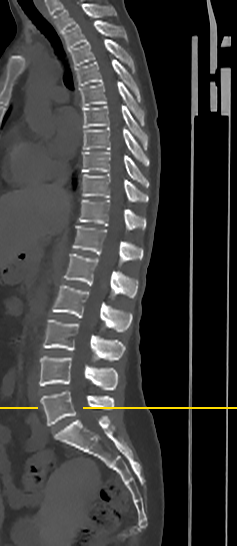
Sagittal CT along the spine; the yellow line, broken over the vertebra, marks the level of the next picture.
The slice is at L5.
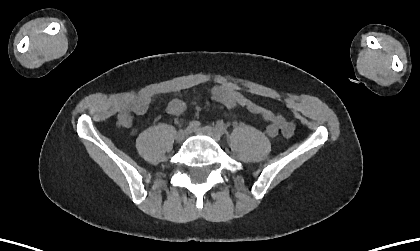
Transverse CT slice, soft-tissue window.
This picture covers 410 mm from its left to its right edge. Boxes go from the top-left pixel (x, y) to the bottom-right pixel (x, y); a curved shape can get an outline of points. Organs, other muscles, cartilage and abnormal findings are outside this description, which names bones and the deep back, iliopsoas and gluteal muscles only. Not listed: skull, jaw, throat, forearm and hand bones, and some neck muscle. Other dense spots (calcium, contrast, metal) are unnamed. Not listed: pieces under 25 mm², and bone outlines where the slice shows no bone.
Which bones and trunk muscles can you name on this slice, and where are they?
| Structure | Location |
|---|---|
| L5 vertebra | (171, 136) to (240, 170) and outline (213, 171) (220, 173) (223, 183) (216, 183) (203, 193) (201, 207) (196, 204) (198, 197) (195, 193) (186, 187) (174, 186) (174, 182) (182, 174) (186, 174) (191, 185) (197, 187) (206, 184) |
| left ilium | outline (319, 125) (326, 127) (327, 139) (291, 159) (272, 177) (263, 196) (256, 198) (251, 187) (262, 170) (303, 144) |
| right ilium | outline (82, 113) (90, 117) (96, 135) (140, 174) (146, 191) (146, 198) (141, 203) (134, 203) (127, 177) (107, 153) (90, 139) (77, 135) (77, 117) |
| left deep back muscles | (207, 185) to (250, 220) |
| right deep back muscles | (147, 182) to (195, 220) |
| left gluteus medius | outline (310, 150) (315, 150) (315, 153) (307, 163) (280, 183) (271, 186) (274, 177) (285, 165) |
| right gluteus medius | outline (85, 140) (103, 151) (118, 167) (127, 182) (126, 193) (88, 155) |
| left psoas | (227, 127) to (267, 159) |
| right psoas | (136, 125) to (175, 161) |
| right iliacus | (104, 137) to (135, 164) |